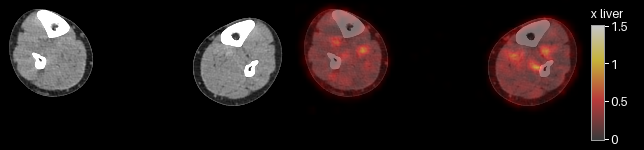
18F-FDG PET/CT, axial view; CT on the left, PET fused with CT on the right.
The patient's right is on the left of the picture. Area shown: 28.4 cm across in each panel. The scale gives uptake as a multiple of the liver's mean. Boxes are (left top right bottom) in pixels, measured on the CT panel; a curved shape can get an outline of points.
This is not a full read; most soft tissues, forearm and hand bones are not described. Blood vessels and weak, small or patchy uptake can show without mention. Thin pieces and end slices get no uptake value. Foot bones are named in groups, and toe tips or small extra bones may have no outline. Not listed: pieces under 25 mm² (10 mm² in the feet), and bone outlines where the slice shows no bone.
Lower legs.
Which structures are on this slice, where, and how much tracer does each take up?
The left fibula is at (244 60 257 76). Right fibula at (33 53 45 68). Left tibia (221 20 254 46): mean uptake 0.1 times the liver's. Right tibia, (37 10 68 37), mean uptake 0.1 times the liver's.